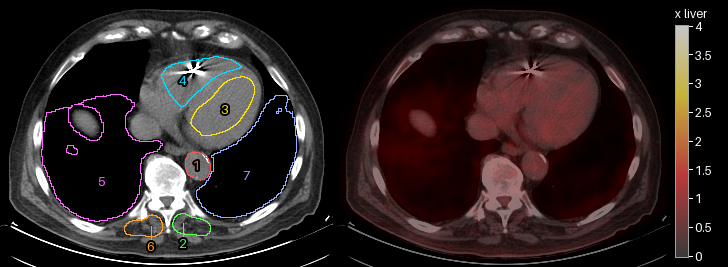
FDG PET/CT, transverse slice; left: CT; right: fused PET/CT.
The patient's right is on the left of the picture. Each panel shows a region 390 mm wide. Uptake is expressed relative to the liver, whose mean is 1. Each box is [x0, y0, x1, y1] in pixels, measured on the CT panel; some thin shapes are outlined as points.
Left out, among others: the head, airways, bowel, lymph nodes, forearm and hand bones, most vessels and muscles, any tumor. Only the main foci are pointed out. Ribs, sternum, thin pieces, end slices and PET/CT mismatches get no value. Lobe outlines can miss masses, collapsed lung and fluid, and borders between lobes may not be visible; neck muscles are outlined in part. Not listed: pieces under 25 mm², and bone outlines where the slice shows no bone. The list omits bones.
Lower chest and upper abdomen.
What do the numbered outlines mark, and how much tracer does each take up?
1: aorta, about 0.6 x liver
2: left paraspinal muscles, about 0.2 x liver
3: left ventricle, about 0.6 x liver
4: right ventricle, about 0.5 x liver
5: lower lobe of the right lung, about 0.3 x liver
6: right paraspinal muscles, about 0.2 x liver
7: lower lobe of the left lung, about 0.2 x liver
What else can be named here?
Liver: [74, 112, 95, 133]
Middle lobe of the right lung: [46, 40, 146, 111]; about 0.2 x liver
Upper lobe of the left lung: outline 255,58 285,94 275,94 267,102 265,101 264,79 256,66 and [286, 100, 291, 112]
Heart muscle: outline 240,68 251,71 259,80 262,96 258,111 248,129 238,138 226,144 210,144 202,136 225,132 241,120 255,94 253,81 244,75 227,79 195,109 189,122 186,118 186,105 213,79; about 0.6 x liver
Left atrium: [190, 126, 200, 137]
Right atrium: [138, 76, 180, 127]; about 0.6 x liver
IVC: [131, 114, 160, 139]; about 0.6 x liver